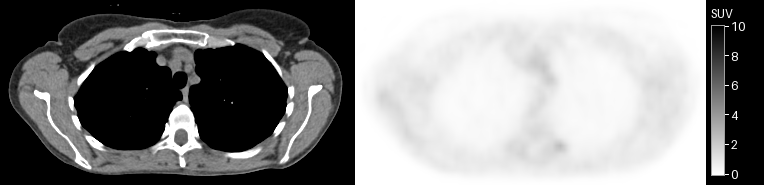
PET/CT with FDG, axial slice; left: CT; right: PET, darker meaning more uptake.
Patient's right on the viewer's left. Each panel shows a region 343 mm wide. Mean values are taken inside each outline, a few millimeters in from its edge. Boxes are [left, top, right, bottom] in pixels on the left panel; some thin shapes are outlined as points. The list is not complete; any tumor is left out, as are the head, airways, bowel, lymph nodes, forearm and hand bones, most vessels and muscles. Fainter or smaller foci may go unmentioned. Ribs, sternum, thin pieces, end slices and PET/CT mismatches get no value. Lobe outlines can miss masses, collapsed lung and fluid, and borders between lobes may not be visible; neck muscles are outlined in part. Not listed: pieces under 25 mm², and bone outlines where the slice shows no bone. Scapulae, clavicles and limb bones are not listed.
The slice passes through the chest.
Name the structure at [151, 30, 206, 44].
Sternum.
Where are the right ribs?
At [123, 39, 136, 51] and [78, 66, 93, 85] and [69, 98, 73, 109] and [72, 116, 80, 129] and [162, 124, 169, 138] and [86, 136, 103, 149].
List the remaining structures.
Left ribs: [228, 39, 234, 45] and [262, 49, 281, 75] and [288, 87, 293, 98] and [286, 103, 291, 115] and [274, 123, 284, 135] and [194, 128, 198, 138] and [227, 149, 259, 157]
Right deep back muscles: [146, 150, 177, 166]; SUVmean about 1.3
Left deep back muscles: [186, 150, 214, 166]; SUVmean about 1.1
Right upper lobe: [75, 49, 180, 148]; SUVmean about 0.3
Vertebrae (parts of two levels): [169, 106, 192, 120] and outline 190,120 194,123 192,134 201,148 192,148 181,154 171,148 159,148 154,153 150,151 152,146 169,136 170,121 188,123 and [179, 157, 185, 166]
Left upper lobe: [189, 46, 286, 151]; SUVmean about 0.3